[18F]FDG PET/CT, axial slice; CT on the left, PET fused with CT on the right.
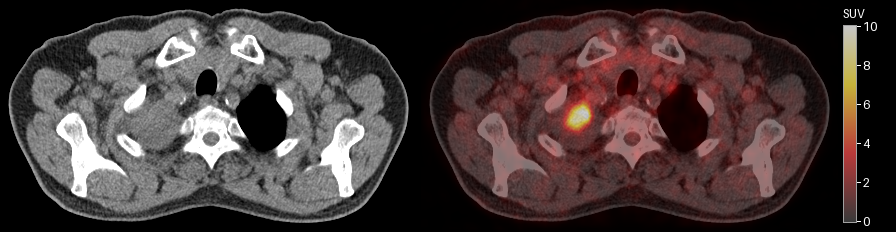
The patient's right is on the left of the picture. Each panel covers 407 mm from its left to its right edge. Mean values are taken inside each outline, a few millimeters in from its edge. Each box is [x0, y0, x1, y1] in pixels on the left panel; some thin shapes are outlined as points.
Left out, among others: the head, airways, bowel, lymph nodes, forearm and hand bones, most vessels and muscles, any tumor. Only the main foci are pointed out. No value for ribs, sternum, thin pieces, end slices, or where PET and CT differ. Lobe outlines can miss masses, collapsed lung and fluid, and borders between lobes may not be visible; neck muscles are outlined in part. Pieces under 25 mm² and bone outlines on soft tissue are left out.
Lower neck and top of the chest.
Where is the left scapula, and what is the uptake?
At [319, 119, 363, 196]; SUVmean about 1.0.
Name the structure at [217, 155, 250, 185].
Left deep back muscles, SUVmean about 0.8.
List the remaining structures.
Left clavicle: [231, 35, 264, 64]; SUVmean about 0.9
Right thyroid lobe: [183, 57, 212, 80]; SUVmean about 1.6
Sternum: [188, 29, 198, 43] and [227, 28, 236, 39]
Right scapula: outline 70,113 81,117 87,134 98,145 100,155 119,170 97,169 91,172 86,178 84,196 72,191 72,148 57,132 60,121; SUVmean about 0.9
Right clavicle: [154, 37, 195, 67]; SUVmean about 1.2
Right deep back muscles: [171, 154, 207, 184]; SUVmean about 0.8
Left upper lobe: [237, 88, 283, 148]; SUVmean about 0.6
Left ribs: [277, 91, 291, 114] and [229, 119, 243, 135] and [277, 140, 296, 156]
Right ribs: [124, 86, 145, 111] and [182, 120, 190, 131] and [118, 135, 143, 156]
Left thyroid lobe: [213, 54, 237, 83]; SUVmean about 1.9
Vertebrae (parts of two levels): [196, 107, 229, 118] and [182, 120, 241, 167]; SUVmean about 1.4
There is a focus of increased uptake in the lower neck or upper chest, right of the midline (peak over SUV 10, where the scale ends), at [143, 96, 171, 132]. A focus of increased uptake lies in the lower neck or upper chest, left of the midline, next to the left upper lobe, at [248, 85, 253, 91]; peak SUV 3.5 in this picture.